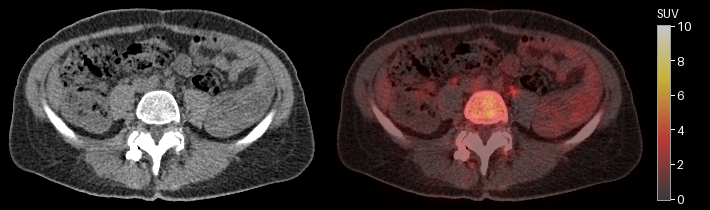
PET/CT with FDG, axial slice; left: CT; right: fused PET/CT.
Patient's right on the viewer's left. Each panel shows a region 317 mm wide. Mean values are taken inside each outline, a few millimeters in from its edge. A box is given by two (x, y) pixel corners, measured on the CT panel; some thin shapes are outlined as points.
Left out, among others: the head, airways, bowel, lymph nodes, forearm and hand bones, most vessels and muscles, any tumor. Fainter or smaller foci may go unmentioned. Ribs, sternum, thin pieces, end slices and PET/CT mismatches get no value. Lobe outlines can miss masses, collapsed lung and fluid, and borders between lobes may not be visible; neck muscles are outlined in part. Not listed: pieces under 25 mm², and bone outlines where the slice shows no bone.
Lower abdomen, at the iliac crests.
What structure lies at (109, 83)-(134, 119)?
Right psoas, SUVmean about 0.8.
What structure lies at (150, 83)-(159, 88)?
Left iliac vein.
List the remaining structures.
Left psoas: (184, 89)-(208, 125); SUVmean about 0.7
Liver: (47, 68)-(62, 107)
Vertebrae (parts of two levels): (137, 91)-(179, 124) and (129, 131)-(137, 142) and outline (141, 134) (148, 134) (155, 146) (160, 144) (164, 134) (172, 134) (177, 139) (160, 156) (156, 173) (153, 172) (152, 154) (135, 142); SUVmean about 4.1
Right hip bone: outline (43, 102) (65, 123) (67, 128) (71, 129) (75, 139) (63, 135) (56, 128) (47, 116)
Left hip bone: outline (272, 111) (274, 111) (273, 118) (256, 139) (246, 144) (237, 145) (237, 142) (248, 136) (255, 126) (259, 125)
Right iliac artery: (149, 74)-(159, 82)
Left deep back muscles: (163, 149)-(225, 187); SUVmean about 0.7
Right iliac vein: (138, 83)-(145, 90)
Right deep back muscles: (87, 145)-(149, 185); SUVmean about 0.8